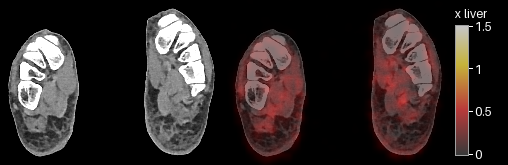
PET/CT with FDG, transverse slice; CT on the left, PET fused with CT on the right.
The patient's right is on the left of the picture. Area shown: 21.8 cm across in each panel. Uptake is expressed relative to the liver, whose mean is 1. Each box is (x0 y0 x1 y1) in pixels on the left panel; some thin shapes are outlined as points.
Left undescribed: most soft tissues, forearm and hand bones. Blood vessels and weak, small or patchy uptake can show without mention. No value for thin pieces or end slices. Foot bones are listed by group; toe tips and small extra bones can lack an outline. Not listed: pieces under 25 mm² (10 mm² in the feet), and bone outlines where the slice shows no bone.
The slice passes through the ankles or feet.
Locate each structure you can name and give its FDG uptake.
Left metatarsal bones: (158 14 177 26) and (185 23 188 26). The right metatarsal bones are at (46 35 58 43) and (28 43 32 48). Left tarsal bones (155 18 204 94): mean uptake 0.1 times the liver's. Right tarsal bones, (17 37 64 108), mean uptake 0.1 times the liver's.